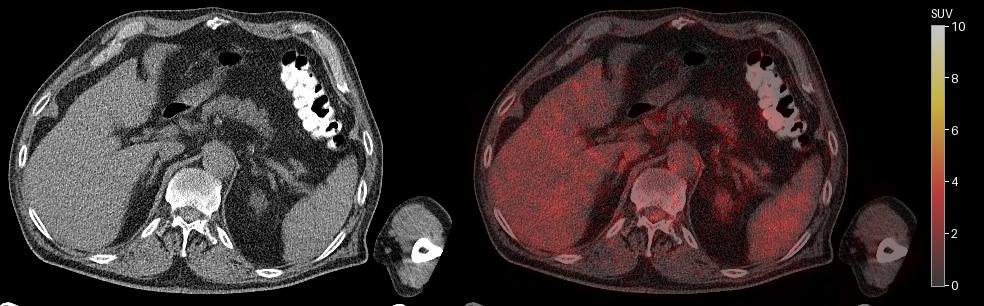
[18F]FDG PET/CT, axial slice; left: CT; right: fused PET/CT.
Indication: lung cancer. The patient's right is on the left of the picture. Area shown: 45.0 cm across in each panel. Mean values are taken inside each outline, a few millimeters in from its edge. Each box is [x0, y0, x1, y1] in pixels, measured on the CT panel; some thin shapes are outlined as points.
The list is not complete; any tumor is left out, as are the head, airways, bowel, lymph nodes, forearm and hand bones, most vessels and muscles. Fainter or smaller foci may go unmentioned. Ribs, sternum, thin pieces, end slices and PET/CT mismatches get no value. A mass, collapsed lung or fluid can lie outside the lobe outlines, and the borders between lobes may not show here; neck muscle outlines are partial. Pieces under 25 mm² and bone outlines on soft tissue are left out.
Abdominal level.
The left adrenal gland is at [250, 157, 261, 173]. Right adrenal gland at [144, 157, 167, 182]. Left kidney at [250, 191, 267, 210]. Liver [24, 43, 175, 250]: SUVmean about 1.7. The pancreas is at [201, 94, 273, 138] and [290, 159, 304, 173], SUVmean about 0.9. The spleen is at [282, 157, 357, 263], SUVmean about 1.8. Stomach, outline 230,51 241,53 243,61 225,70 212,92 197,106 185,107 181,102 182,94 212,79 214,59, SUVmean about 0.7. The aorta is at [202, 143, 235, 176], SUVmean about 1.5. Inferior vena cava [158, 140, 184, 158]: SUVmean about 1.8. Portal and splenic vein: [265, 157, 292, 182] and [159, 123, 178, 136]. Left deep back muscles, [190, 237, 246, 279], SUVmean about 0.8. The right deep back muscles are at [117, 233, 178, 272], SUVmean about 0.8. Left humerus [412, 237, 441, 262]: SUVmean about 0.5. Sternum at [209, 18, 222, 28]. The vertebra is at [165, 187, 220, 213] and outline 178,217 187,223 195,222 196,220 204,222 203,226 207,228 209,235 215,239 215,243 213,243 210,237 205,233 204,227 203,232 191,229 187,234 184,255 182,255 184,230 178,224 177,226 171,224 174,219 177,219. Right ribs: [33, 94, 49, 113] and [19, 145, 26, 166] and [28, 208, 50, 238] and [141, 218, 159, 236] and [90, 254, 113, 263]. Left ribs at [364, 131, 372, 153] and [358, 180, 366, 201] and [217, 226, 232, 247] and [318, 231, 344, 258] and [258, 270, 281, 276].